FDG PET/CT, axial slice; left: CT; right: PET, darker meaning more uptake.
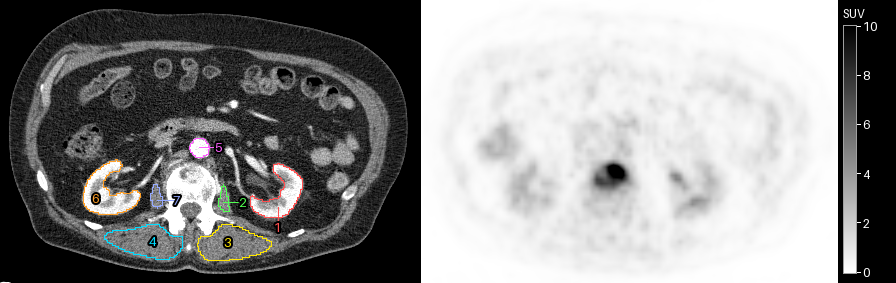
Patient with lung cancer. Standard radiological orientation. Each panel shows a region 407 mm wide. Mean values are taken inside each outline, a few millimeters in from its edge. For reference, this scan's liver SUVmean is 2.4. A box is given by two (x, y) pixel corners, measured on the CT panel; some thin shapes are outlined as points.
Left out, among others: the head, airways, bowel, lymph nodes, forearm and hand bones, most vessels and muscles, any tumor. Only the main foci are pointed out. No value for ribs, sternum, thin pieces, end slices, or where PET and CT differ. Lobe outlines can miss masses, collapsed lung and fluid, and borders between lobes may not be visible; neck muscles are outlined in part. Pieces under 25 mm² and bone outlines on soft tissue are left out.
The slice passes through the abdomen.
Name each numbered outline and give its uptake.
1: left kidney, SUVmean 2.5, similar to the liver
2: left psoas
3: left deep back muscles, SUVmean 0.8
4: right deep back muscles, SUVmean 0.9
5: aorta, SUVmean 2.2, similar to the liver
6: right kidney, SUVmean 2.2, similar to the liver
7: right psoas
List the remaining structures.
Inferior vena cava: (157, 138)-(171, 146)
Vertebrae (parts of two levels): outline (190, 163) (202, 167) (214, 179) (216, 192) (212, 196) (212, 212) (232, 221) (215, 220) (208, 234) (206, 224) (198, 215) (203, 209) (197, 202) (180, 204) (180, 219) (174, 224) (176, 232) (170, 231) (169, 221) (163, 215) (149, 220) (167, 211) (167, 179) (178, 167) and (177, 221)-(183, 228); SUVmean 1.9 away from the focus
Right ribs: (38, 172)-(46, 189) and (86, 221)-(100, 228)
Left ribs: (343, 192)-(353, 198) and (289, 229)-(303, 235)
On PET there is increased uptake at (251, 174)-(259, 181) and (270, 199)-(279, 204), in or next to the left kidney (highest among them: peak SUV 4.8 in this picture).
A focus of increased uptake lies in the spine, at (172, 161)-(208, 191); peak above SUV 10, the top of the scale.